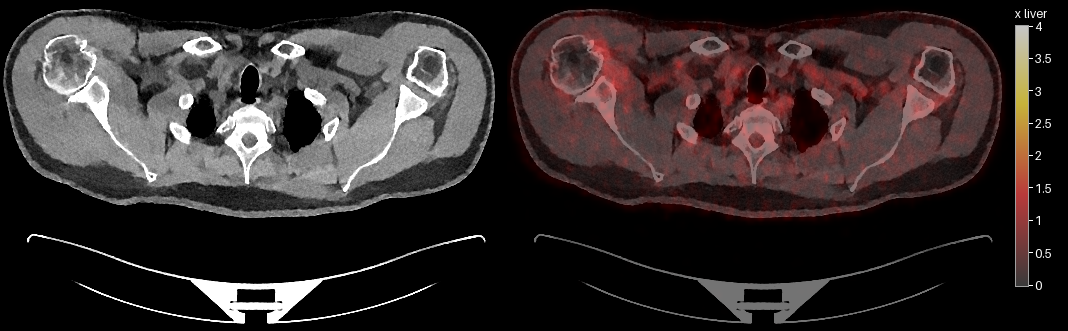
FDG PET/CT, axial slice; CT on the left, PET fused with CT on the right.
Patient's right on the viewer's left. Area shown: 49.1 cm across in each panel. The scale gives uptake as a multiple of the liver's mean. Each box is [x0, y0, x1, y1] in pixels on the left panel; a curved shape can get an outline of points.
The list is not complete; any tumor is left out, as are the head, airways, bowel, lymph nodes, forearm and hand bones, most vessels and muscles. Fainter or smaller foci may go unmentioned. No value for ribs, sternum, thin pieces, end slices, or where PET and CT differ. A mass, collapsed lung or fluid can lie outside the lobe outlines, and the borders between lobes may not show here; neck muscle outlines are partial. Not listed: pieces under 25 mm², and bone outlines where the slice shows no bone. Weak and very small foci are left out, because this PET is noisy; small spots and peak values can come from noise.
The slice passes through the thoracic inlet.
The upper lobe of the left lung is at [282, 91, 323, 153], about 0.2 x liver. Upper lobe of the right lung: [184, 99, 217, 139]. Left lobe of the thyroid at [259, 65, 268, 71]. Left paraspinal muscles, [254, 155, 283, 183], about 0.4 x liver. Right paraspinal muscles, [208, 149, 242, 180], about 0.4 x liver. Left clavicle, [267, 40, 303, 58], about 0.2 x liver. Right clavicle [184, 36, 228, 53]: about 0.2 x liver. The left humerus is at [408, 46, 447, 96], about 0.2 x liver. The right humerus is at [44, 34, 95, 95], about 0.2 x liver. The left scapula is at outline 404,85 409,86 426,99 426,110 417,118 405,121 398,129 383,159 377,164 362,168 355,175 349,188 344,190 351,175 362,166 375,160 391,141 396,122 396,111 401,101 401,88, about 0.6 x liver. Right scapula outline 92,74 99,77 108,92 106,121 112,136 154,174 152,181 147,179 143,168 112,141 85,104 67,99 82,88: about 0.7 x liver. Vertebrae (parts of two levels) [233, 106, 261, 118] and [229, 122, 269, 184]: about 0.5 x liver. Right ribs: [179, 95, 193, 108] and [215, 118, 233, 131] and [171, 123, 193, 142]. The left ribs are at [305, 89, 324, 103] and [324, 118, 337, 140] and [268, 121, 276, 131].